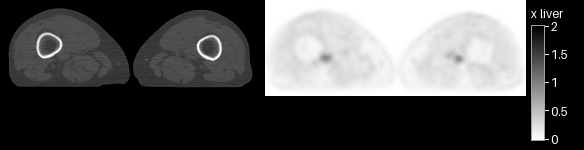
[18F]FDG PET/CT, axial view (bone window); CT on the left, PET in inverted gray scale on the right.
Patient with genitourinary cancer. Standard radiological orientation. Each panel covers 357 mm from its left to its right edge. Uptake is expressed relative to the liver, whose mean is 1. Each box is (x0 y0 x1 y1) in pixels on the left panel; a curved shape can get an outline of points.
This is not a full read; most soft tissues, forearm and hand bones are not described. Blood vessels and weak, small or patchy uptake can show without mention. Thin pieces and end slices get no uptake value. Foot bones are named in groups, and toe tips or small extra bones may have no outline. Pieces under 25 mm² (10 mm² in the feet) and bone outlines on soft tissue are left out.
Thighs.
Outlined structures:
Left femur: (196 34 222 61); mean uptake 0.1 times the liver's
Right femur: (36 32 62 58); mean uptake 0.1 times the liver's